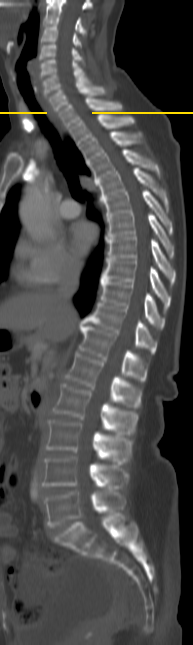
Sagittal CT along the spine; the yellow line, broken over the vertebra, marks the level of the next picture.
The slice is at T1.
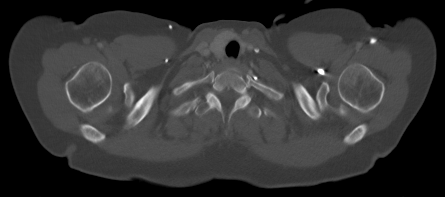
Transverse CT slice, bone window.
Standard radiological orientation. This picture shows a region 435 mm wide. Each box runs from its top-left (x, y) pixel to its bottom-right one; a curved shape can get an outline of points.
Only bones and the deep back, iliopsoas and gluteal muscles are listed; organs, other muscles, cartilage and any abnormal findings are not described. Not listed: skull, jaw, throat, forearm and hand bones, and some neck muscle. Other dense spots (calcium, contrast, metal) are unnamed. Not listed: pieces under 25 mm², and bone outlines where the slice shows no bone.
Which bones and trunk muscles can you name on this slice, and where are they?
| Structure | Location |
|---|---|
| T1 vertebra | outline (219, 73) (240, 76) (246, 82) (246, 94) (250, 96) (246, 106) (236, 109) (230, 117) (235, 102) (238, 99) (244, 101) (245, 98) (232, 87) (215, 89) (213, 84) and (215, 104) to (221, 110) |
| part of T2 | (195, 93) to (220, 115) and (248, 105) to (260, 117) |
| left 1st rib | (251, 75) to (283, 100) |
| left 2nd rib | (263, 108) to (272, 114) |
| right 1st rib | (173, 77) to (207, 95) |
| right 2nd rib | (171, 97) to (200, 115) |
| left clavicle | (293, 83) to (320, 119) |
| right clavicle | (126, 86) to (159, 125) |
| left humerus | (337, 63) to (384, 112) |
| right humerus | (65, 61) to (112, 112) |
| left scapula | (315, 83) to (352, 117) and (344, 124) to (366, 144) |
| right scapula | outline (126, 83) (130, 85) (135, 98) (131, 110) (126, 115) (121, 110) (108, 115) (103, 114) (100, 109) (107, 103) (118, 109) (123, 106) and (81, 124) to (104, 143) |
| left deep back muscles | (231, 111) to (258, 138) |
| right deep back muscles | (193, 111) to (220, 137) |